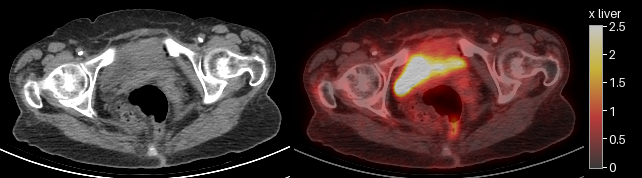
18F-FDG PET/CT, axial view; left: CT; right: fused PET/CT.
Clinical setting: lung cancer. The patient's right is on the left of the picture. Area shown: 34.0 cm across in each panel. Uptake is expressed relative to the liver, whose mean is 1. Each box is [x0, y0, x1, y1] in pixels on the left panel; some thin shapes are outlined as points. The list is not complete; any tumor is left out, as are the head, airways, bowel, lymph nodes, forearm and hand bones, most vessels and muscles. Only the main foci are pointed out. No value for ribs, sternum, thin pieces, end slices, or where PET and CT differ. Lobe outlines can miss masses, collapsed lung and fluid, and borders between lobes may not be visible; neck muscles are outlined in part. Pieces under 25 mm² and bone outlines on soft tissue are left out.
Pelvis.
Structures:
- Urinary bladder: [101, 40, 171, 91]; peak above 2.5 times the liver's mean, the top of the scale
- Left femoral artery: [198, 33, 204, 41]
- Right femoral artery: [76, 47, 82, 54]
- Left femoral vein: [193, 38, 198, 42]
- Left gluteus maximus: outline 250,93 254,94 253,98 230,128 184,149 171,147 174,138 202,115 226,101; mean uptake 0.2 times the liver's
- Right gluteus maximus: outline 37,113 65,115 86,125 121,135 133,143 135,150 130,153 122,152 77,140 41,121; mean uptake 0.3 times the liver's
- Left iliopsoas: [208, 36, 229, 49]
- Right iliopsoas: [54, 51, 72, 61]
- Left acetabulum, superior pubic ramus and ischium: outline 167,39 193,53 200,61 203,71 226,82 215,100 204,102 204,89 190,59 182,53 171,55; mean uptake 0.4 times the liver's
- Right hip bone around the acetabulum: outline 109,49 113,50 113,59 99,68 90,95 93,115 90,117 64,105 63,99 76,96 89,83 89,77 81,64; mean uptake 0.6 times the liver's
- Coccyx or lowest sacrum: [149, 148, 155, 154]
- Left femur: [204, 48, 266, 85]; mean uptake 0.3 times the liver's
- Right femur: [24, 63, 86, 107]; mean uptake 0.3 times the liver's
On PET there is increased uptake at [101, 56, 168, 94], in or next to the urinary bladder (peak above 2.5 times the liver's mean, the top of the scale).